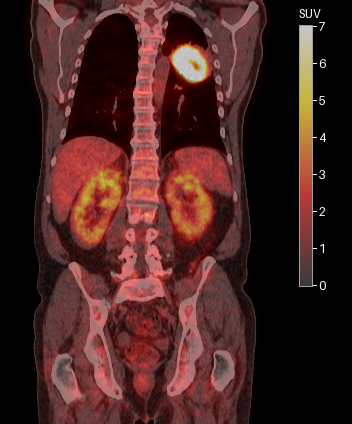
FDG PET/CT, coronal reformat; PET fused with CT.
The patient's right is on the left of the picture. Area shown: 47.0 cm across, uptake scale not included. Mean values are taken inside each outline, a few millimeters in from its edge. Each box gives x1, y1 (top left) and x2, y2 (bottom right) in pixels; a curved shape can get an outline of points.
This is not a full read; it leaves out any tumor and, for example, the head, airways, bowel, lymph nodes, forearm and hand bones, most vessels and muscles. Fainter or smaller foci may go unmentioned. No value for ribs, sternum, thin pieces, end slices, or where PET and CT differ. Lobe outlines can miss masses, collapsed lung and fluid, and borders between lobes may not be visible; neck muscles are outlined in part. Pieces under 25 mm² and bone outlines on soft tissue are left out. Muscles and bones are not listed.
The plane lies in the back part of the trunk.
Anatomy and uptake:
Left kidney: x1=165 y1=176 x2=212 y2=235; SUVmean about 3.4, above the liver
Right kidney: x1=70 y1=169 x2=120 y2=249; SUVmean about 3.6, above the liver
Liver: x1=51 y1=137 x2=120 y2=222; SUVmean about 2.1
Left lower lobe: x1=161 y1=81 x2=224 y2=155 and x1=168 y1=71 x2=176 y2=87; SUVmean about 0.5, well below the liver
Right lower lobe: x1=63 y1=66 x2=136 y2=155; SUVmean about 0.6, well below the liver
Left upper lobe: x1=166 y1=13 x2=206 y2=48; SUVmean about 0.5, well below the liver
Right upper lobe: x1=77 y1=15 x2=137 y2=85; SUVmean about 0.4, well below the liver
Spleen: x1=174 y1=146 x2=231 y2=196; SUVmean about 2.0, similar to the liver
Aorta: x1=152 y1=56 x2=170 y2=108; SUVmean about 1.6, below the liver
Increased uptake in or close to the left kidney lies at x1=176 y1=174 x2=189 y2=181, x1=184 y1=184 x2=190 y2=188 and x1=196 y1=188 x2=203 y2=200; highest among them: peak SUV 4.8 in this picture. Increased uptake in or close to the right kidney lies at x1=76 y1=206 x2=83 y2=211, x1=81 y1=171 x2=119 y2=203 and x1=102 y1=199 x2=112 y2=205; brightest of these: peak SUV 5.3 in this picture.
An area of increased uptake lies in the chest, left of the midline, next to the left lower lobe, covering x1=171 y1=45 x2=208 y2=83; peak over SUV 7, where the scale ends.